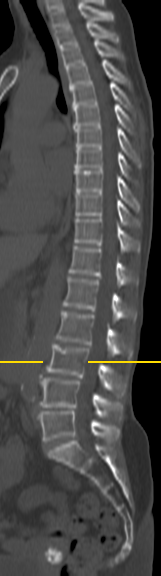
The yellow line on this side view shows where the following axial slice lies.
The line crosses the L3 vertebral body.
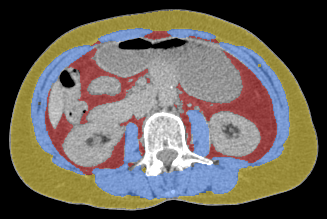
Axial CT, soft-tissue window, with three tissues tinted.
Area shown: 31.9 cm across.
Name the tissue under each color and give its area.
Blue: skeletal muscle, 97 cm²
Yellow: subcutaneous fat, 135 cm²
Red: visceral fat, 61 cm²